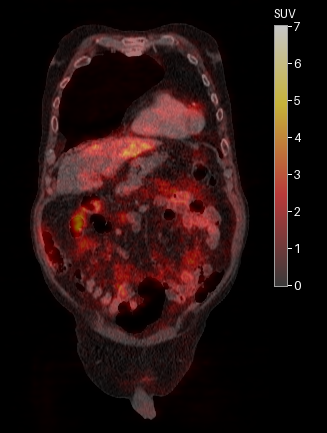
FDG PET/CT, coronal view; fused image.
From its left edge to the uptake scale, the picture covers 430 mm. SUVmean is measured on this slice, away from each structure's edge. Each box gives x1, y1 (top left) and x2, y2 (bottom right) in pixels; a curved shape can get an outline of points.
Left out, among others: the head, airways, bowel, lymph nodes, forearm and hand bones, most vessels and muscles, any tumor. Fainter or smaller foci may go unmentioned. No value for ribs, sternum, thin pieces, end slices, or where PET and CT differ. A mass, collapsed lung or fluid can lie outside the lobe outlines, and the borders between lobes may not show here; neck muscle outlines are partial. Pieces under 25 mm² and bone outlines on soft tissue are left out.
The plane lies in the front part of the trunk.
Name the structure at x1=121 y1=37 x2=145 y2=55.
Sternum.
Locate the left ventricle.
At x1=195 y1=122 x2=197 y2=125.
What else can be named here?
Right ribs: x1=60 y1=77 x2=69 y2=87 and x1=52 y1=97 x2=58 y2=106 and x1=51 y1=116 x2=56 y2=130
Right ventricle: x1=131 y1=92 x2=187 y2=138; mean SUV 1.2
Liver: x1=56 y1=137 x2=161 y2=192; mean SUV 1.6
Middle lobe of the right lung: x1=59 y1=97 x2=134 y2=149; mean SUV 0.2
Stomach with its contents: outline 155,152 159,154 160,152 163,154 166,152 165,160 143,175 140,185 128,194 123,194 122,196 117,194 115,187 126,181 131,161 137,157 152,156; mean SUV 0.8
Upper lobe of the right lung: x1=62 y1=54 x2=162 y2=100; mean SUV 0.2
Left ribs: x1=188 y1=54 x2=196 y2=65 and x1=202 y1=75 x2=208 y2=85 and x1=211 y1=94 x2=217 y2=102 and x1=217 y1=109 x2=222 y2=119 and x1=221 y1=139 x2=227 y2=151
Heart muscle: x1=180 y1=109 x2=205 y2=134; mean SUV 1.2
Further areas of uptake in the abdomen or pelvis: x1=75 y1=216 x2=80 y2=230; SUV up to 4.5 here.